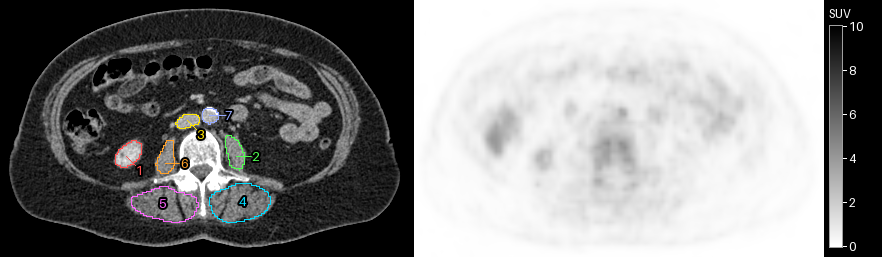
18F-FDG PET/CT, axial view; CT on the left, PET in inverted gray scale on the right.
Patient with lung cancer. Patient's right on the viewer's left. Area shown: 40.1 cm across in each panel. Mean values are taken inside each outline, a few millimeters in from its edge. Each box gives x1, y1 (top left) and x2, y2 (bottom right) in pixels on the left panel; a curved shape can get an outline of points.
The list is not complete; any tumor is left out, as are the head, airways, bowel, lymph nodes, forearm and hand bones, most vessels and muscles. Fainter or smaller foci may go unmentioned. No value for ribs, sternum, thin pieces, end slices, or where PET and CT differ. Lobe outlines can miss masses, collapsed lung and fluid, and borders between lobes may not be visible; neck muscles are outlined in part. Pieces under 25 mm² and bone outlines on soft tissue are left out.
Abdominal level.
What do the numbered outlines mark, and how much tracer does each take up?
1: right kidney
2: left psoas muscle, mean SUV 1.0
3: IVC, mean SUV 1.6
4: left paraspinal muscles, mean SUV 1.1
5: right paraspinal muscles, mean SUV 1.0
6: right psoas muscle, mean SUV 1.1
7: aorta, mean SUV 2.6
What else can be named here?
Vertebrae (parts of two levels): outline 200,131 208,132 218,143 222,167 247,177 247,181 231,178 220,184 209,179 204,183 202,196 199,182 193,179 189,179 182,190 171,179 154,182 180,170 183,140 192,132 and x1=209 y1=180 x2=218 y2=188 and x1=186 y1=182 x2=196 y2=188; mean SUV 3.1